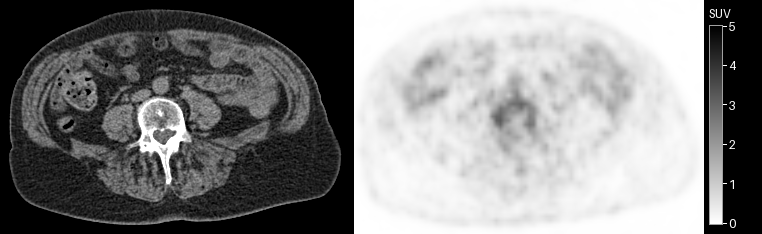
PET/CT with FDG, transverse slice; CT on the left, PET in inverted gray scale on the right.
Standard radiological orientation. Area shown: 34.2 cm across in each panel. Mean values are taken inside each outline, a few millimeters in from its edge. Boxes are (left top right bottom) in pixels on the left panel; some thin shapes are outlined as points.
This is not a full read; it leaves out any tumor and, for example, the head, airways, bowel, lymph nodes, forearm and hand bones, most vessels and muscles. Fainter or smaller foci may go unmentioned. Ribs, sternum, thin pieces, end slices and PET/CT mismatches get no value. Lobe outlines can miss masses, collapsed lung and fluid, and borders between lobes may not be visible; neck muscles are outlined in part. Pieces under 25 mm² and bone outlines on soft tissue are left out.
Abdomen.
Structures:
- Aorta: (153 76 169 94); SUVmean 1.7
- Inferior vena cava: (133 89 150 101)
- Left deep back muscles: (173 145 230 195); SUVmean 0.6
- Right deep back muscles: (100 155 162 198); SUVmean 0.6
- Left psoas: (185 92 219 128); SUVmean 0.9
- Right psoas: (103 104 133 138); SUVmean 0.7
- Vertebra: (128 98 190 181); SUVmean 2.0